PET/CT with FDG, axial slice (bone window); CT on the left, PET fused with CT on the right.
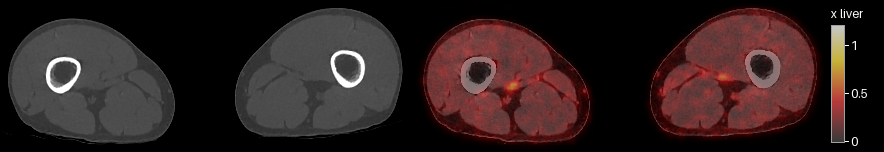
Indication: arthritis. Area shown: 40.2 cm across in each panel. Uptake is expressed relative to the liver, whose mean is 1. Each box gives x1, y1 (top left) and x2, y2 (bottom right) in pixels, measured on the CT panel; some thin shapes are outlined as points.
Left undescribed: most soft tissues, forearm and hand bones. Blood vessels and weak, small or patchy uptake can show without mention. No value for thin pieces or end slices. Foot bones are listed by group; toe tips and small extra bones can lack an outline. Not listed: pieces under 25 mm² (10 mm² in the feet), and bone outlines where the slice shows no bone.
Thigh level.
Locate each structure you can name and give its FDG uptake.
Left femur x1=330 y1=48 x2=366 y2=88: mean uptake 0.1 times the liver's. Right femur x1=44 y1=56 x2=80 y2=93: mean uptake 0.1 times the liver's.